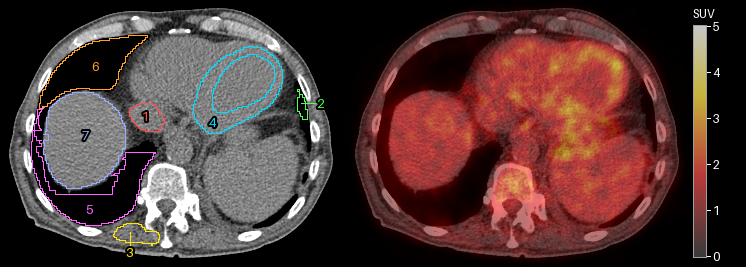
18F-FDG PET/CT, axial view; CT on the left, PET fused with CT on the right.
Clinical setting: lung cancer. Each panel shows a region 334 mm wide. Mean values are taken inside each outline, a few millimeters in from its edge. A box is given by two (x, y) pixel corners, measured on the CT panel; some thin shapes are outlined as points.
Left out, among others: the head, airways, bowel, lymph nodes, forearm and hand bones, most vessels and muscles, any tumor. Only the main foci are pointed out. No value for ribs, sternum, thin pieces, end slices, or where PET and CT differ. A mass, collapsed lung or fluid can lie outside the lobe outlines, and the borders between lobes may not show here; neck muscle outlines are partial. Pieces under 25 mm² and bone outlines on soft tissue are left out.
Lower chest and upper abdomen.
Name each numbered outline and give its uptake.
1: inferior vena cava, SUVmean about 1.5
2: left upper lobe
3: right deep back muscles, SUVmean about 0.9
4: myocardium, SUVmean about 2.1
5: right lower lobe, SUVmean about 0.4
6: right middle lobe, SUVmean about 0.3
7: liver, SUVmean about 1.6
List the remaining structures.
Left lower lobe: (256, 195)-(296, 226) and (302, 120)-(309, 136)
Spleen: (203, 135)-(296, 220); SUVmean about 1.7
Stomach: (229, 129)-(253, 148)
Right atrium: (133, 77)-(159, 99)
Left ventricle: (213, 55)-(273, 111); SUVmean about 1.8
Right ventricle: (140, 38)-(247, 108); SUVmean about 1.8
Aorta: (166, 134)-(193, 163); SUVmean about 1.4
Left deep back muscles: (173, 226)-(227, 248); SUVmean about 0.7
Vertebrae (parts of two levels): (142, 164)-(190, 231) and (175, 224)-(181, 229) and (162, 230)-(170, 246); SUVmean about 2.1
Right ribs: (72, 38)-(81, 46) and (39, 69)-(50, 91) and (26, 115)-(33, 134) and (25, 152)-(31, 173) and (37, 189)-(53, 211) and (138, 196)-(143, 204) and (79, 227)-(101, 234)
Left ribs: (268, 40)-(279, 51) and (299, 75)-(310, 100) and (310, 121)-(319, 142) and (310, 161)-(318, 179) and (288, 198)-(304, 217) and (190, 202)-(199, 219) and (239, 232)-(259, 240)